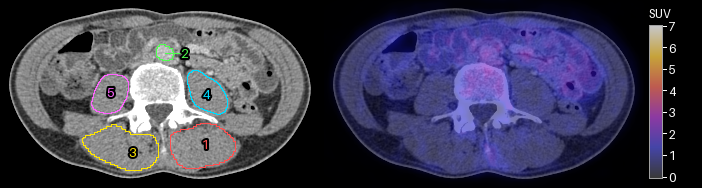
[18F]FDG PET/CT, axial slice; left: CT; right: fused PET/CT.
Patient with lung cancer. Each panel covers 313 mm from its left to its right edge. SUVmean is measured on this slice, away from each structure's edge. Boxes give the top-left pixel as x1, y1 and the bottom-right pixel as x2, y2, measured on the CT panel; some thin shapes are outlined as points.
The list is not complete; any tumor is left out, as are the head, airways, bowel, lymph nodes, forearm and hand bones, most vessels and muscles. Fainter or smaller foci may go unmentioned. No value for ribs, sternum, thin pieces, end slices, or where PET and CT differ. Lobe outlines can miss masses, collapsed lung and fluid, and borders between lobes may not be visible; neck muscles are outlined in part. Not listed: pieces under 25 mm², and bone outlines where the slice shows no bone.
Abdomen.
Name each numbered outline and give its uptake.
1: left deep back muscles, SUVmean about 0.8
2: aorta, SUVmean about 2.0
3: right deep back muscles, SUVmean about 0.7
4: left psoas, SUVmean about 0.9
5: right psoas, SUVmean about 0.8
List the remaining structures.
Vertebrae (parts of two levels): outline 156,63 175,69 181,77 185,103 194,111 215,118 216,122 205,117 194,117 192,122 166,119 174,110 169,102 146,103 144,110 149,119 142,120 135,131 131,130 129,117 108,120 134,107 131,78 140,66 and x1=139 y1=121 x2=150 y2=131 and x1=170 y1=121 x2=175 y2=127; SUVmean about 1.7